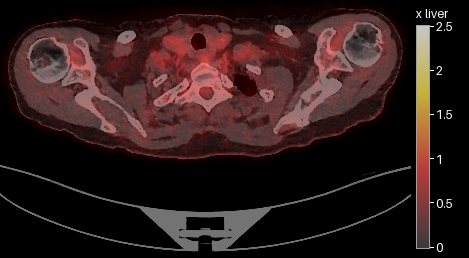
18F-FDG PET/CT, axial slice; PET fused with CT.
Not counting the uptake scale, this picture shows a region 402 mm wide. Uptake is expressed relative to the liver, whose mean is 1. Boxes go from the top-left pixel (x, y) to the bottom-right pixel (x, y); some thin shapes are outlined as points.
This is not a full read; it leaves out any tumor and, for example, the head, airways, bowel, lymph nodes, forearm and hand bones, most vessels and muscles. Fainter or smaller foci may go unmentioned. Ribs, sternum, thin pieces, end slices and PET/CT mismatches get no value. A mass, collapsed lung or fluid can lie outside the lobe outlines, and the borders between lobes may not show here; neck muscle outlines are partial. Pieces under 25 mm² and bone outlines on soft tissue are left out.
The slice passes through the thoracic inlet.
On this slice:
Upper lobe of the left lung: (234, 74) to (256, 96)
Left lobe of the thyroid: (201, 30) to (218, 53)
Right lobe of the thyroid: (182, 31) to (193, 55)
Left paraspinal muscles: (212, 103) to (239, 127)
Right paraspinal muscles: (177, 103) to (203, 128)
Left clavicle: (273, 24) to (290, 35)
Right clavicle: (119, 30) to (137, 41)
Left humerus: (343, 22) to (382, 67)
Right humerus: (29, 37) to (69, 83)
Left scapula: outline (328, 27) (335, 28) (330, 37) (330, 49) (344, 53) (352, 64) (352, 72) (339, 70) (336, 73) (342, 86) (310, 113) (304, 126) (281, 126) (276, 130) (282, 117) (304, 103) (303, 99) (320, 83) (319, 78) (317, 81) (320, 68) (316, 56) (320, 34)
Right scapula: outline (85, 59) (94, 71) (94, 84) (101, 98) (106, 97) (113, 104) (118, 101) (124, 112) (140, 123) (144, 135) (128, 126) (123, 113) (117, 118) (105, 104) (100, 106) (118, 125) (118, 132) (102, 129) (104, 122) (91, 110) (76, 103) (78, 85) (61, 86) (61, 79) (70, 65) (83, 65) and (75, 39) to (86, 50)
Vertebrae (parts of two levels): (191, 64) to (217, 76) and (178, 76) to (227, 113)
Right ribs: (153, 74) to (168, 85) and outline (188, 80) (185, 88) (178, 91) (172, 101) (163, 105) (153, 104) (153, 100)
Left ribs: (246, 65) to (260, 73) and (223, 76) to (236, 87) and (261, 89) to (272, 101)